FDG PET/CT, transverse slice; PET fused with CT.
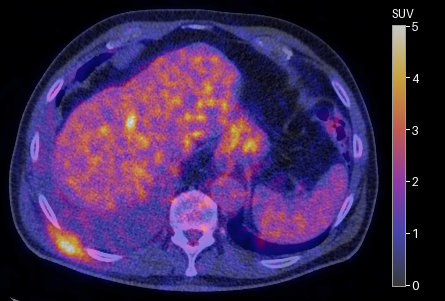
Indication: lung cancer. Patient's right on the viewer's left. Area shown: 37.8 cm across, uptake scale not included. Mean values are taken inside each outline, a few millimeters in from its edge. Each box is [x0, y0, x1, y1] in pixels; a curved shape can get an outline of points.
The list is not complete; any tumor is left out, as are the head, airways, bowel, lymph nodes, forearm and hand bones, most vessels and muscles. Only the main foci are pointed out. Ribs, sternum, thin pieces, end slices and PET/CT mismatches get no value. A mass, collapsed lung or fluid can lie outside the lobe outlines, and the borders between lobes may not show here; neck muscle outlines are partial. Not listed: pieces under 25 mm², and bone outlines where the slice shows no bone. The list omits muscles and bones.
Abdomen.
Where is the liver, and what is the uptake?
At [52, 42, 241, 214]; SUVmean 2.5.
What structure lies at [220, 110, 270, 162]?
Stomach, SUVmean 2.9, above the liver.
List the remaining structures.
Inferior vena cava: [171, 144, 191, 157]
Spleen: [252, 164, 347, 243]; SUVmean 2.0, below the liver
Aorta: [211, 176, 244, 211]; SUVmean 1.8, below the liver
There is also increased uptake at [58, 238, 78, 253] (peak above SUV 5, the top of the scale).